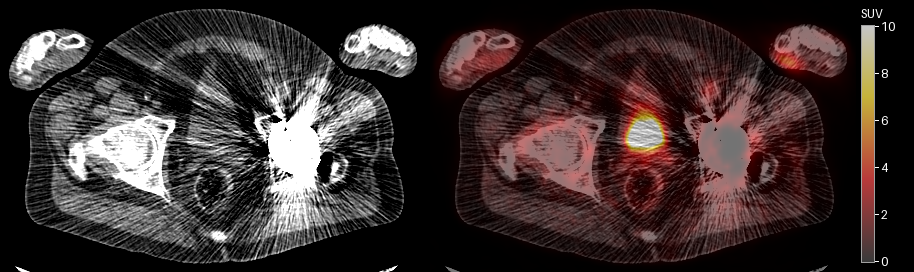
[18F]FDG PET/CT, axial view; CT on the left, PET fused with CT on the right.
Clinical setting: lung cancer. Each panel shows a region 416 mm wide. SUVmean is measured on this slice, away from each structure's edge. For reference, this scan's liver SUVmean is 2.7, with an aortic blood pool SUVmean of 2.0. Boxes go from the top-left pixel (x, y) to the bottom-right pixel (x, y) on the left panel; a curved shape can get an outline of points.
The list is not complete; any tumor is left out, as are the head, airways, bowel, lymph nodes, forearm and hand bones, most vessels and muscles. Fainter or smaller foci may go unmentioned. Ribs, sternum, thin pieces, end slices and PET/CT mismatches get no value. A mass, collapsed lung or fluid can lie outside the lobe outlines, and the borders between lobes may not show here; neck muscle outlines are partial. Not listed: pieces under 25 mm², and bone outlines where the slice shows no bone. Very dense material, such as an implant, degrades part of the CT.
Pelvis.
Bladder (188, 100) to (234, 155): peak above the display maximum of SUV 10. Left external iliac or femoral artery at (282, 85) to (289, 95). Right external iliac or femoral artery at (144, 93) to (150, 100). Right external iliac or femoral vein at (151, 99) to (161, 108). The left gluteus maximus is at (248, 202) to (364, 240), mean SUV 1.1. Right gluteus maximus, outline (59, 178) (99, 198) (163, 210) (186, 227) (189, 243) (176, 245) (71, 214) (54, 197) (54, 184), mean SUV 0.7. Right gluteus medius, (50, 130) to (69, 160), mean SUV 0.8. Right iliopsoas muscle (110, 93) to (137, 111): mean SUV 0.7. The left pelvic bone is at (254, 105) to (315, 192), mean SUV 1.2. The right pelvic bone around the acetabulum is at (117, 115) to (175, 198), mean SUV 1.6. The coccyx or lowest sacrum is at (211, 232) to (226, 240). The left femur is at (268, 119) to (322, 180), mean SUV 0.5. Right femur (68, 124) to (154, 178): mean SUV 1.2.
Focal uptake in or next to an elbow, forearm or hand, at (349, 56) to (365, 66): SUV up to 5.0 here.